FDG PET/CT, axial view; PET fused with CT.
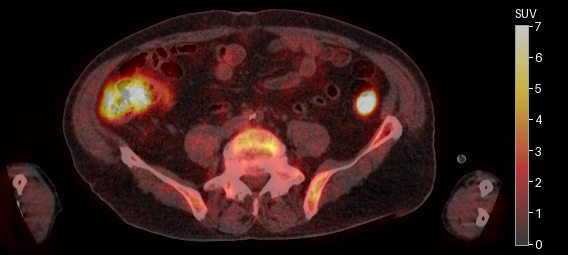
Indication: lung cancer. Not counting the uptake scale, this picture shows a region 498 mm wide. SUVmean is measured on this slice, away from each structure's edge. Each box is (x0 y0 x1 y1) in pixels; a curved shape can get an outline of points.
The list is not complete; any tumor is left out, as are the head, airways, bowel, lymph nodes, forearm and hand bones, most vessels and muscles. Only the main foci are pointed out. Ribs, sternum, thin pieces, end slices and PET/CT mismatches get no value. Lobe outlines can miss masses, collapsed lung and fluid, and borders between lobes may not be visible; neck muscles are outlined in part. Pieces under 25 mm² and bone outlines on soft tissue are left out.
Pelvis.
On this slice:
Left common iliac artery: (254 111 263 122)
Right common iliac artery: (241 109 253 119)
Left common iliac vein: (241 123 248 127)
Right common iliac vein: (221 121 237 136)
Left deep back muscles: (263 197 300 228); SUVmean 0.9
Right deep back muscles: (209 197 251 231); SUVmean 0.9
Left gluteus medius: outline 386,141 390,141 390,153 373,173 336,201 321,201 324,188 332,177 353,168; SUVmean 0.8
Right gluteus medius: outline 132,169 148,172 179,192 185,198 187,208 181,210 167,204 141,188 131,177; SUVmean 0.9
Left psoas: (288 121 327 154); SUVmean 1.0
Left iliacus: (320 160 336 168)
Right psoas: (186 126 220 164); SUVmean 1.4
Right iliacus: (160 168 183 180)
Left ilium: outline 388,115 399,120 402,128 399,137 385,140 356,164 331,174 320,189 316,213 306,219 304,197 315,175 353,161 371,144; SUVmean 2.8
Right ilium: outline 121,145 128,146 147,166 199,192 207,208 202,219 198,221 188,200 176,188 145,168 123,162; SUVmean 2.3
Vertebra: (223 129 285 156) and (204 160 268 197) and (289 166 303 182) and (264 180 282 196) and (254 200 257 213); SUVmean 2.9
There is increased uptake outside the named organs at (101 77 152 118) and (356 90 376 115) (highest among them: peak above SUV 7, the top of the scale).